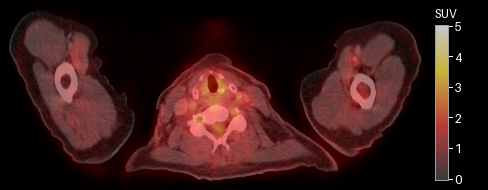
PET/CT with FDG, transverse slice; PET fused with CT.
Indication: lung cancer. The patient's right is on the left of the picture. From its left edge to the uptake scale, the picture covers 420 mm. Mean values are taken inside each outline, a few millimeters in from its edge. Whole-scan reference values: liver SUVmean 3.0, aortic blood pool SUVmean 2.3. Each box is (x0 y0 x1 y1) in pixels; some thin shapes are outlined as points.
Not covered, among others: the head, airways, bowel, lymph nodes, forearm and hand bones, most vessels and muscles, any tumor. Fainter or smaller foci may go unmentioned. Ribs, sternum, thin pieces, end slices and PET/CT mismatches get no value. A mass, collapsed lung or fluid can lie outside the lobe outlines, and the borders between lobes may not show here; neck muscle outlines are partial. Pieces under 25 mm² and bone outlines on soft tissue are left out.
The slice passes through the middle of the neck.
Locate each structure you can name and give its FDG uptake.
The left paraspinal muscles (part) are at (230 138 249 156), mean SUV 1.2. The right paraspinal muscles (part) are at (190 145 206 154). Left humerus (351 74 374 109): mean SUV 1.2. Right humerus (55 62 76 102): mean SUV 0.9. Cervical vertebrae (parts of two levels) outline 212,106 222,106 223,108 225,108 226,109 226,117 225,119 222,120 213,120 212,122 207,122 206,120 203,119 203,115 202,114 198,114 197,116 195,117 195,120 192,124 193,125 197,125 198,123 197,125 198,126 202,126 202,127 205,129 209,134 211,134 216,140 220,140 221,138 224,136 224,134 225,134 230,128 237,128 232,128 231,130 228,132 228,134 226,135 225,144 228,145 228,148 227,148 222,142 221,142 220,144 216,145 215,147 215,141 213,140 211,137 207,136 205,133 203,134 195,134 192,133 192,131 190,130 190,128 191,128 193,125 192,124 189,124 189,121 193,119 193,115 202,114 206,109 211,108 and (229 115 245 130): mean SUV 1.9.